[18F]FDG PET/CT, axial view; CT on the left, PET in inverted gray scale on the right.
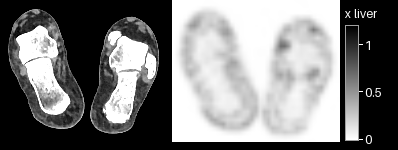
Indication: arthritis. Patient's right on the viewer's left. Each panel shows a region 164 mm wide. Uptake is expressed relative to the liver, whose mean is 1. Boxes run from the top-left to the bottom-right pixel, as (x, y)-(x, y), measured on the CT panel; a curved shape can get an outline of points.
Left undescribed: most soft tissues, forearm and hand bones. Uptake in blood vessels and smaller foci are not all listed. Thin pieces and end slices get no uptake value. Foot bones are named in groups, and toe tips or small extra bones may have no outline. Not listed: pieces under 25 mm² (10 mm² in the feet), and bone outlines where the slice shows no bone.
Ankle or foot level.
| Structure | Location | Uptake |
|---|---|---|
| left fibula | (144, 53)-(157, 78) | - |
| left tibia | (108, 30)-(123, 43) | - |
| left tarsal bones | (104, 35)-(147, 123) | mean uptake 0.1 times the liver's |
| right tarsal bones | (18, 25)-(68, 114) | mean uptake 0.1 times the liver's |